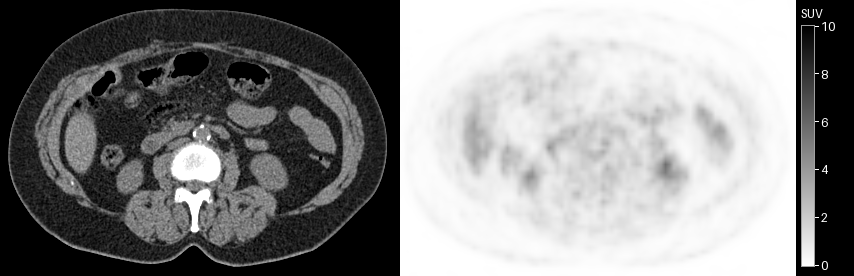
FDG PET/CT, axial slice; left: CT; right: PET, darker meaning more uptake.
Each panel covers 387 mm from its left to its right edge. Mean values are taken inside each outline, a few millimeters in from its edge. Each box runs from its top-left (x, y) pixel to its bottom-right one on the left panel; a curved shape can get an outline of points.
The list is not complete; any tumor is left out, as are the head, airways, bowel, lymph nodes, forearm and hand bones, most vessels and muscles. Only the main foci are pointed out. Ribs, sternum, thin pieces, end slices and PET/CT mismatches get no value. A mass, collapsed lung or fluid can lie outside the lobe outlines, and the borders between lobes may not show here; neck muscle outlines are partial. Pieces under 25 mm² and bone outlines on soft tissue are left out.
The slice passes through the abdomen.
| Structure | Location | Uptake |
|---|---|---|
| left kidney | (251, 153) to (287, 189) | SUVmean about 3.6 |
| right kidney | (117, 161) to (142, 192) | SUVmean about 3.2 |
| liver | (64, 113) to (96, 172) | SUVmean about 2.9 |
| aorta | (194, 126) to (210, 142) | SUVmean about 1.7 |
| inferior vena cava | (169, 138) to (182, 146) | - |
| left deep back muscles | (201, 200) to (262, 243) | SUVmean about 0.9 |
| right deep back muscles | (129, 201) to (188, 240) | SUVmean about 1.0 |
| left psoas | (224, 153) to (237, 188) | SUVmean about 1.4 |
| right psoas | (154, 155) to (168, 185) | SUVmean about 1.3 |
| vertebrae (parts of two levels) | (174, 147) to (219, 180) and (175, 189) to (182, 199) and outline (184, 190) (192, 196) (206, 190) (208, 199) (211, 200) (211, 202) (205, 199) (200, 201) (197, 210) (197, 231) (192, 231) (191, 228) (191, 207) (185, 200) (180, 200) | - |
On PET there is increased uptake at (264, 162) to (268, 173), in or next to the left kidney (peak SUV 5.7 in this picture).